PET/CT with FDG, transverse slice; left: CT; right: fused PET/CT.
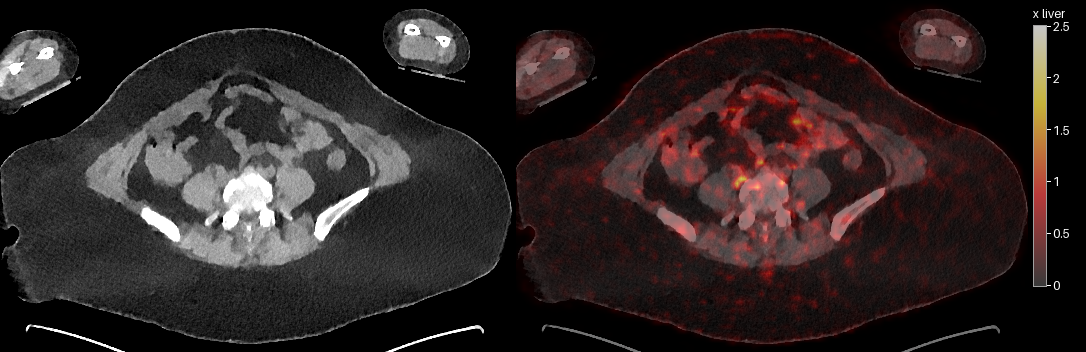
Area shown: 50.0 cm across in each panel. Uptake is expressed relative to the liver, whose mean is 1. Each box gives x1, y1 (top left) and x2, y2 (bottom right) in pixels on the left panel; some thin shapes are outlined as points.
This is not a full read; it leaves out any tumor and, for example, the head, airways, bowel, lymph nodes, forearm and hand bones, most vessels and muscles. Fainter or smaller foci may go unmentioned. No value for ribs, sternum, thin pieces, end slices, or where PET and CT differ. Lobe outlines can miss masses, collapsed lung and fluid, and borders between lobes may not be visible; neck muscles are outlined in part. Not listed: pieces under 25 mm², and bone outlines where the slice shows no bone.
Level of the iliac crests.
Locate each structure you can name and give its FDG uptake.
| Structure | Location | Uptake |
|---|---|---|
| left iliac artery | x1=266 y1=165 x2=274 y2=175 | - |
| right iliac artery | x1=215 y1=165 x2=225 y2=173 | - |
| left iliac vein | x1=246 y1=165 x2=268 y2=176 | - |
| right iliac vein | x1=217 y1=173 x2=228 y2=186 | - |
| left deep back muscles | x1=257 y1=225 x2=311 y2=263 | mean uptake 0.2 times the liver's |
| right deep back muscles | x1=183 y1=227 x2=245 y2=264 | mean uptake 0.2 times the liver's |
| left psoas | x1=275 y1=167 x2=311 y2=206 | mean uptake 0.2 times the liver's |
| right psoas | x1=183 y1=171 x2=219 y2=210 | mean uptake 0.2 times the liver's |
| left ilium | outline 364,187 369,187 366,197 336,218 323,240 316,240 315,226 319,215 | mean uptake 0.5 times the liver's |
| right ilium | outline 135,206 146,207 171,221 180,233 180,241 172,243 165,234 144,220 136,212 | mean uptake 0.5 times the liver's |
| vertebrae (parts of two levels) | x1=226 y1=173 x2=269 y2=192 and x1=232 y1=203 x2=275 y2=223 and x1=204 y1=210 x2=240 y2=228 and x1=282 y1=212 x2=292 y2=222 and x1=261 y1=221 x2=268 y2=225 and x1=244 y1=224 x2=252 y2=231 | mean uptake 0.3 times the liver's |